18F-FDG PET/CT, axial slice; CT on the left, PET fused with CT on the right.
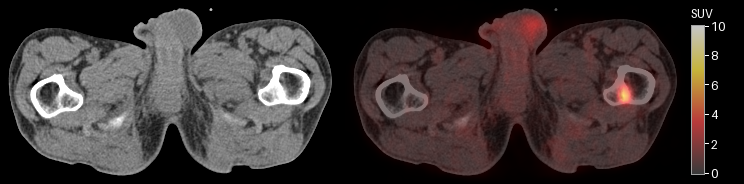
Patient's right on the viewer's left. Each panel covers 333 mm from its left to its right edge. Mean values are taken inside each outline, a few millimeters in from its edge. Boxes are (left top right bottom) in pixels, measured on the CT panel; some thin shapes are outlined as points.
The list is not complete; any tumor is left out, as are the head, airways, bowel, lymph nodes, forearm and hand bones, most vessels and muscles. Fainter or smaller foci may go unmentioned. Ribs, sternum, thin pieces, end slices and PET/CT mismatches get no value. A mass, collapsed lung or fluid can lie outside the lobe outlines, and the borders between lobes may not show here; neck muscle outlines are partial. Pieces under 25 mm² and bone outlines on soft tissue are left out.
Level of the upper thighs, below the pelvic bones.
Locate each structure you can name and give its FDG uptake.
Outlined structures:
- Left gluteus maximus: (217 121 298 160); mean SUV 0.6
- Right gluteus maximus: (37 129 131 162); mean SUV 0.6
- Right ischium: (114 117 122 124)
- Left femur: (259 65 310 105); mean SUV 0.6 away from the focus
- Right femur: (30 74 82 118); mean SUV 0.3
A focus of increased uptake lies in the left femur, at (274 87 284 101); SUV up to 6.6 here.